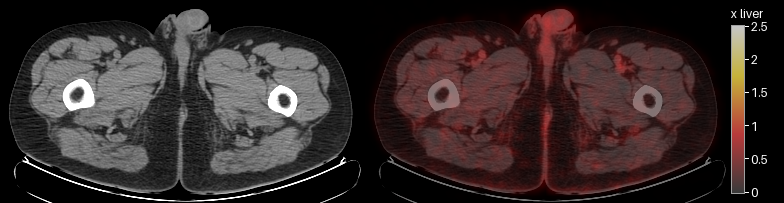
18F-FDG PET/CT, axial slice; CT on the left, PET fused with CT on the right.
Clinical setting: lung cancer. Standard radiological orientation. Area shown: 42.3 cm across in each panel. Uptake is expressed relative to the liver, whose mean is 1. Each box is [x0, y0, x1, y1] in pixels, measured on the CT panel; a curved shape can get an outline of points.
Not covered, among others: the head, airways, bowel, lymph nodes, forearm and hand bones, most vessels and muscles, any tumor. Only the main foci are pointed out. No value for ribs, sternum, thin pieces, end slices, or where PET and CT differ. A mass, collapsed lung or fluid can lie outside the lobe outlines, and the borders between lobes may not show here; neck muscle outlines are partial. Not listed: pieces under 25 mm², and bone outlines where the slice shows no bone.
Upper thighs.
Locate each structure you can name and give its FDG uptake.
The left gluteus maximus is at [214, 129, 305, 172], mean uptake 0.2 times the liver's. Right gluteus maximus [53, 129, 145, 169]: mean uptake 0.2 times the liver's. Left femur, [267, 85, 297, 116], mean uptake 0.2 times the liver's. Right femur [62, 79, 95, 110]: mean uptake 0.2 times the liver's.